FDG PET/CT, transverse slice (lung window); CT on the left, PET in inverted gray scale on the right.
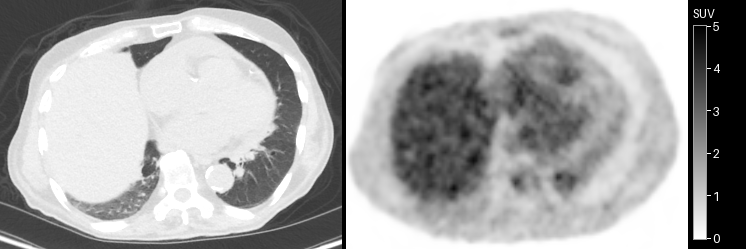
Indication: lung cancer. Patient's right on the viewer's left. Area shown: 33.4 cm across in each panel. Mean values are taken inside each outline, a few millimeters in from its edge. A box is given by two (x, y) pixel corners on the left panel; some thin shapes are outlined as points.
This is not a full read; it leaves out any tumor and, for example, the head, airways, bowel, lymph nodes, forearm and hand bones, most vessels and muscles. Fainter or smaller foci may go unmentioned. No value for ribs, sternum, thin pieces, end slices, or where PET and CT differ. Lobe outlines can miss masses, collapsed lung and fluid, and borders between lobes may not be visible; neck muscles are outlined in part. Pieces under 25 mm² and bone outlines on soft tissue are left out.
Lower chest and upper abdomen.
The liver is at (46, 55)-(147, 201), SUVmean 3.5. Left lower lobe, (217, 138)-(296, 208), SUVmean 1.0. Right lower lobe outline (151, 139) (156, 141) (160, 152) (156, 161) (159, 178) (139, 211) (128, 217) (101, 220) (80, 211) (67, 200) (70, 196) (76, 203) (99, 204) (128, 191) (140, 175) (144, 149): SUVmean 1.6. Right middle lobe: (123, 44)-(156, 68). Left upper lobe, outline (217, 33) (260, 42) (285, 59) (293, 72) (302, 107) (296, 140) (268, 137) (274, 131) (277, 108) (277, 96) (271, 82) (262, 69) (221, 40), SUVmean 0.7. Right upper lobe: (146, 36)-(171, 54). The myocardium is at (214, 78)-(270, 135), SUVmean 1.6. The left atrium is at (165, 110)-(231, 152), SUVmean 3.1. Right atrium (141, 59)-(172, 115): SUVmean 2.6. Left ventricle: (208, 95)-(256, 127). Right ventricle (197, 56)-(239, 87): SUVmean 2.8. Aorta, (167, 72)-(191, 104) and (206, 165)-(233, 191), SUVmean 3.3. Left deep back muscles, (190, 211)-(228, 226), SUVmean 1.3. Right deep back muscles, (138, 211)-(179, 230), SUVmean 1.2. The sternum is at (151, 22)-(182, 36). The vertebrae (parts of two levels) are at (154, 155)-(212, 220) and (182, 212)-(187, 222), SUVmean 2.1. Right ribs: (80, 46)-(95, 55) and (50, 66)-(64, 80) and (40, 92)-(50, 111) and (39, 130)-(46, 154) and (51, 180)-(68, 209) and (94, 222)-(126, 231). The left ribs are at (231, 29)-(258, 40) and (286, 57)-(299, 72) and (298, 83)-(307, 102) and (296, 128)-(304, 152) and (271, 175)-(289, 204) and (224, 206)-(252, 218).